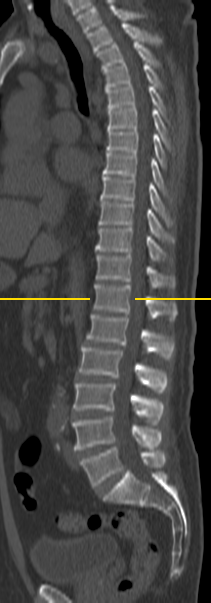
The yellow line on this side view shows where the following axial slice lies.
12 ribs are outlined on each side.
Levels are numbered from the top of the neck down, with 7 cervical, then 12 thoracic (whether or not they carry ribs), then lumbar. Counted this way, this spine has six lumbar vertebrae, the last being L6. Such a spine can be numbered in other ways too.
The slice is at L1.
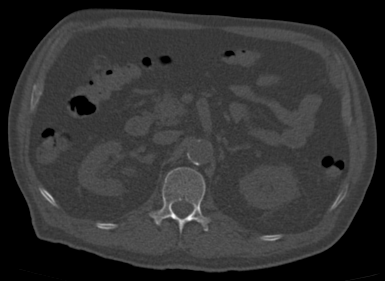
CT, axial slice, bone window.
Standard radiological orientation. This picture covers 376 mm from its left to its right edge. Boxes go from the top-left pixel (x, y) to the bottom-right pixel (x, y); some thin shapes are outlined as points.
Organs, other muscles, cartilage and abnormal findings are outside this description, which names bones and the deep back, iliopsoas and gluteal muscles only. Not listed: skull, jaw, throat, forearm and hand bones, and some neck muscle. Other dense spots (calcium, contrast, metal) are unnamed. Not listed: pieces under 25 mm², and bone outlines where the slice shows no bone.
L1 vertebra at (149, 167) to (208, 233). Left 11th rib at (331, 186) to (347, 208). Left 12th rib at (262, 234) to (282, 240). Right 10th rib at (31, 84) to (41, 108). The right 11th rib is at (38, 187) to (56, 205). Right 12th rib: (95, 223) to (116, 228). The left deep back muscles are at (185, 223) to (256, 256). Right deep back muscles: (100, 221) to (174, 251).